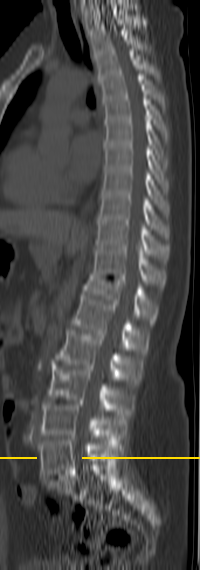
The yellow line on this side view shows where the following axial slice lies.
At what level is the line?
The line runs through the body of L5.
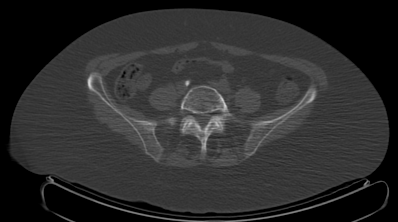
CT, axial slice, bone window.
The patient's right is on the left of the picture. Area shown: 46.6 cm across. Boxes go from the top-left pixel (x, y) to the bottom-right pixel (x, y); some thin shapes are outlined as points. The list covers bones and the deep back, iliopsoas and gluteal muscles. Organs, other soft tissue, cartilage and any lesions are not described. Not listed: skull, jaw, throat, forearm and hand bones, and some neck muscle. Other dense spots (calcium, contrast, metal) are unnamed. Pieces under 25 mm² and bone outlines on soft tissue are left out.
L5 vertebra: (181, 86) to (235, 120) and outline (213, 118) (219, 130) (207, 137) (205, 152) (202, 154) (200, 140) (193, 134) (186, 133) (186, 128) (193, 120) (203, 129). The left ilium is at outline (310, 88) (315, 90) (314, 98) (275, 127) (255, 151) (247, 156) (246, 142) (255, 123) (275, 119) (286, 113) (300, 102). The right ilium is at outline (91, 73) (99, 74) (105, 93) (117, 108) (136, 120) (155, 123) (153, 133) (161, 147) (157, 160) (146, 153) (132, 126) (89, 89) (87, 79). Sacrum at (165, 118) to (174, 123). Left deep back muscles: (209, 138) to (241, 165). The right deep back muscles are at (164, 133) to (198, 166). The left gluteus medius is at outline (306, 107) (310, 108) (310, 113) (298, 128) (278, 139) (265, 141) (278, 127). The right gluteus medius is at outline (90, 95) (95, 96) (123, 120) (137, 135) (140, 144) (135, 145) (101, 121) (89, 102). Left psoas: (234, 88) to (258, 111). Right psoas at (150, 86) to (177, 109). Right iliacus: (116, 104) to (143, 118).